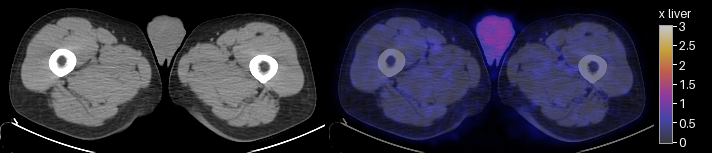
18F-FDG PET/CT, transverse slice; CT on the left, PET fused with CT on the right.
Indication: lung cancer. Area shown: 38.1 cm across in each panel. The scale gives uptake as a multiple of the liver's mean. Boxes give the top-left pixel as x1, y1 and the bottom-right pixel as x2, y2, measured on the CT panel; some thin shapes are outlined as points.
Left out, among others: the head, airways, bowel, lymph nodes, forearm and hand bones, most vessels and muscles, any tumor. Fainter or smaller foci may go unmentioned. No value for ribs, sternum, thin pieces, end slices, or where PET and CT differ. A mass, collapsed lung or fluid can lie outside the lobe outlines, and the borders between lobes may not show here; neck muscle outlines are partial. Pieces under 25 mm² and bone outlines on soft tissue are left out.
Level of the upper thighs, below the pelvic bones.
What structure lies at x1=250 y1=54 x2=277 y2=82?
Left femur, about 0.2 x liver.
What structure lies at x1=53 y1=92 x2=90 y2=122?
Right gluteus maximus, about 0.3 x liver.
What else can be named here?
Left gluteus maximus: x1=236 y1=95 x2=274 y2=124; about 0.2 x liver
Right femur: x1=49 y1=49 x2=76 y2=76; about 0.2 x liver